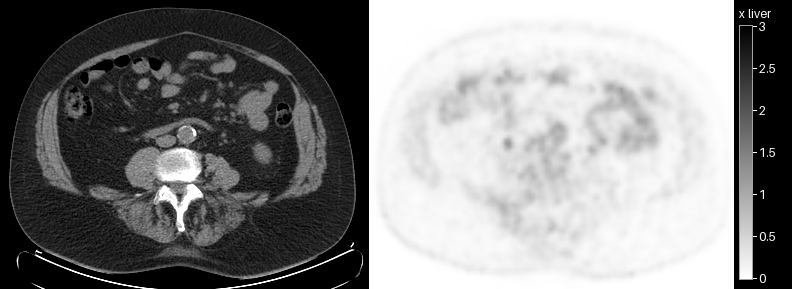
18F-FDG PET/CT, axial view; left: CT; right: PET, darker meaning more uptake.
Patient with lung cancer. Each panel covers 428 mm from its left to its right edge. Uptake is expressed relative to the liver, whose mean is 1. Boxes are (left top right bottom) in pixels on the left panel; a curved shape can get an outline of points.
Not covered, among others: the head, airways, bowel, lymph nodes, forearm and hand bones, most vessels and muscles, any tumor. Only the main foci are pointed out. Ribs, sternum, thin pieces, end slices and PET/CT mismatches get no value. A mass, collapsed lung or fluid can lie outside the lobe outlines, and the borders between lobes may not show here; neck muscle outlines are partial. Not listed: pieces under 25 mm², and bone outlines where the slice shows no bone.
The slice passes through the abdomen.
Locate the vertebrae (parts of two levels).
At (170 149 200 180) and (158 171 184 180) and (187 185 202 197) and (153 186 168 203) and outline 167,191 175,197 178,205 189,191 194,194 182,213 182,230 178,229 178,214 174,206 162,199.
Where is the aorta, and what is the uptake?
At (178 126 196 142); mean uptake 0.8 times the liver's.
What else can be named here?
Right psoas: (128 148 156 187); mean uptake 0.4 times the liver's
Left kidney: (254 144 271 162)
Inferior vena cava: (156 135 175 147)
Left psoas: (206 155 236 188); mean uptake 0.3 times the liver's
Right deep back muscles: (119 203 174 240); mean uptake 0.5 times the liver's
Left deep back muscles: (188 200 240 244); mean uptake 0.3 times the liver's